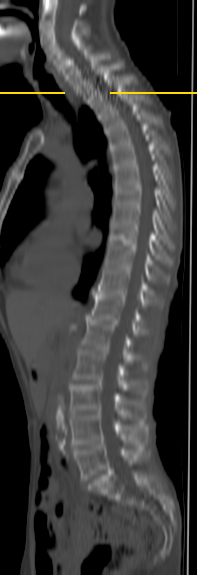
The yellow line on this side view shows where the following axial slice lies.
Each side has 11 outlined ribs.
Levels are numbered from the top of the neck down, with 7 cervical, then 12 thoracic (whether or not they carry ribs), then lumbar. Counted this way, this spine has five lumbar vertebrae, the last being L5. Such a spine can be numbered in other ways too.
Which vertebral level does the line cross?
The line runs through the body of T1.
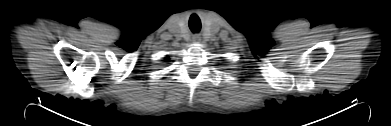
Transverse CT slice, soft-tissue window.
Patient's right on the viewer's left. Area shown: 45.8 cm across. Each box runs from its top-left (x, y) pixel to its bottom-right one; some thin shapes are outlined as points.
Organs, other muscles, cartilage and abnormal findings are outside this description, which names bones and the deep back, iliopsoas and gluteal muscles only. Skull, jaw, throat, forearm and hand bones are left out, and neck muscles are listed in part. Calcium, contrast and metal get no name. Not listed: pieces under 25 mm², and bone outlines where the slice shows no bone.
The T1 vertebra is at (183, 47) to (206, 64). Part of T2: outline (181, 66) (185, 67) (192, 81) (202, 69) (208, 69) (216, 83) (210, 80) (199, 81) (193, 89) (190, 101) (189, 84) (168, 77). Left 1st rib at (211, 53) to (237, 60). Left 2nd rib: (211, 67) to (232, 80). The right 1st rib is at (152, 52) to (173, 59). The right 2nd rib is at (151, 62) to (177, 77). Left clavicle: (263, 63) to (293, 87). Right clavicle: (110, 55) to (134, 83). Left humerus at (301, 40) to (335, 74). The right humerus is at (53, 41) to (99, 86). The left scapula is at (296, 74) to (312, 90). Right scapula: (105, 51) to (117, 68) and (79, 87) to (92, 95). The left deep back muscles are at (196, 82) to (215, 101). The right deep back muscles are at (167, 81) to (187, 100).